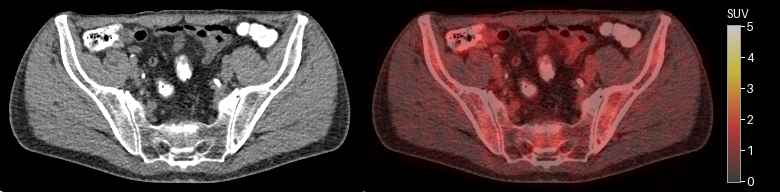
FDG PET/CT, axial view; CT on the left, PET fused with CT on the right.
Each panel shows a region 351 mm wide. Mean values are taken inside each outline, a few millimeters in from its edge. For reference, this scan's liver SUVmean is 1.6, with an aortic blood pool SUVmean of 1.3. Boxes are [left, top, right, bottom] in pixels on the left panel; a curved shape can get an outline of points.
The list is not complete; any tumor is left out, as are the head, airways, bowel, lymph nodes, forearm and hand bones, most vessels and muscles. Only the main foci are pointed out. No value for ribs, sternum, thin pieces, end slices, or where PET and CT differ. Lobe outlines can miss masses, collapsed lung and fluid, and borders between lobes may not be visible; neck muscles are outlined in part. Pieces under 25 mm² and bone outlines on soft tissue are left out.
Pelvic level.
| Structure | Location | Uptake |
|---|---|---|
| left iliac artery | [222, 54, 227, 63] | - |
| right iliac artery | [130, 54, 137, 63] | - |
| left iliac vein | [221, 65, 232, 81] | - |
| right iliac vein | [128, 64, 140, 78] | - |
| left deep back muscles | [202, 165, 212, 170] | - |
| right deep back muscles | [153, 162, 167, 167] | - |
| left gluteus maximus | outline 319,116 326,119 326,127 314,140 268,153 244,166 231,166 231,161 241,151 262,136 290,130 | SUVmean about 0.5 |
| right gluteus maximus | outline 34,110 86,128 120,145 140,162 141,169 130,169 95,153 47,140 31,123 31,111 | SUVmean about 0.6 |
| left gluteus medius | outline 319,44 329,51 334,74 326,107 298,120 261,129 259,127 268,114 310,75 | SUVmean about 0.6 |
| right gluteus medius | [27, 47, 104, 126] | SUVmean about 0.6 |
| left gluteus minimus | outline 305,28 310,28 318,37 312,66 295,89 276,100 276,94 295,75 301,63 | SUVmean about 0.6 |
| right gluteus minimus | outline 53,30 64,69 90,101 84,100 54,73 48,50 48,34 | SUVmean about 0.7 |
| left iliopsoas | [228, 25, 294, 84] | SUVmean about 0.8 |
| right iliopsoas | [74, 42, 129, 86] | SUVmean about 0.8 |
| left ilium | outline 299,14 307,20 301,34 297,69 267,102 246,140 231,152 231,119 238,103 236,94 242,88 264,84 278,72 | SUVmean about 1.4 |
| right ilium | outline 61,14 66,16 76,60 84,72 104,87 117,88 124,94 124,104 137,138 137,143 129,150 116,137 93,97 68,73 62,60 61,39 56,26 56,17 | SUVmean about 1.3 |
| sacrum | [127, 93, 237, 167] | SUVmean about 1.1 |